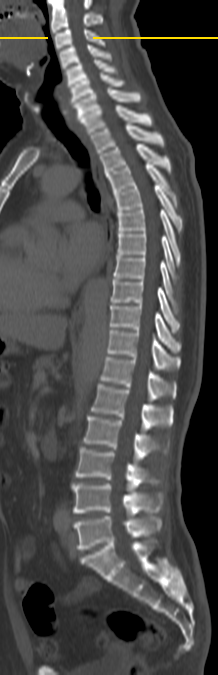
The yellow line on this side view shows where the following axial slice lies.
The line runs through the body of C3.
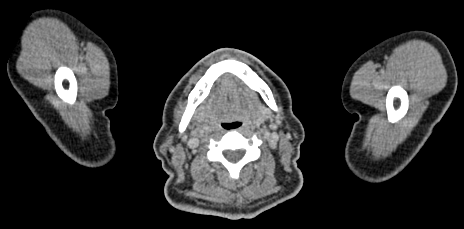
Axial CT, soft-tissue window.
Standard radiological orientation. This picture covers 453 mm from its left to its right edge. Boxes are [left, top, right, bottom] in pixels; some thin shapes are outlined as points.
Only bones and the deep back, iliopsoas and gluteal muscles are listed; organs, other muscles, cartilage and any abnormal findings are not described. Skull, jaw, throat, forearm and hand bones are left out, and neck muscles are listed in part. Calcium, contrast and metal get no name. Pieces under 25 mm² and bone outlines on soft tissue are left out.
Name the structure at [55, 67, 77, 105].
Right humerus.
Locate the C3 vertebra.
At [208, 131, 261, 178].
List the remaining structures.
Left humerus: [386, 86, 407, 123]